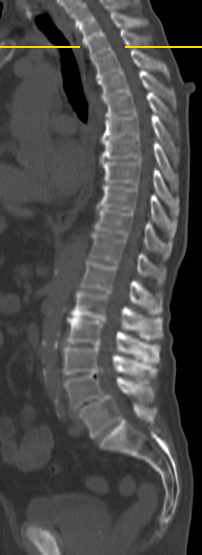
Sagittal CT along the spine; the yellow line, broken over the vertebra, marks the level of the next picture.
Level: T3.
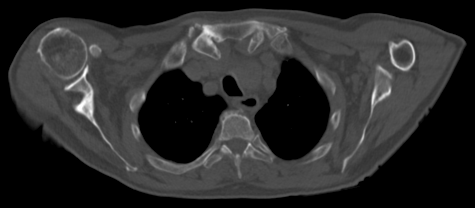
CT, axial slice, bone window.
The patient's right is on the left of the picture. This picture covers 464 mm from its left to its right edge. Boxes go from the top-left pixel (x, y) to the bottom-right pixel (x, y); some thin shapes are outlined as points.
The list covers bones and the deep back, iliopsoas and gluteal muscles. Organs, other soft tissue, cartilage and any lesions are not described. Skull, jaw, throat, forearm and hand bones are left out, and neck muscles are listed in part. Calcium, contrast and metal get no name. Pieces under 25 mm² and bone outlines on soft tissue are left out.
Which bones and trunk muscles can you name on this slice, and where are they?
The T3 vertebra is at (219, 112) to (253, 139) and (234, 155) to (240, 176). The part of T4 is at (244, 143) to (272, 162) and (204, 154) to (221, 167) and (221, 144) to (230, 153). The left 1st rib is at (267, 24) to (290, 53). Left 2nd rib: (316, 71) to (335, 94). The left 3rd rib is at (331, 111) to (340, 128). The left 4th rib is at (304, 143) to (330, 163) and (253, 135) to (272, 156). The right 1st rib is at (162, 39) to (186, 68). Right 2nd rib: (130, 92) to (144, 111). The right 3rd rib is at (131, 124) to (140, 139). Right 4th rib at outline (217, 138) (220, 140) (218, 148) (202, 164) (183, 173) (156, 168) (147, 157) (150, 155) (173, 164) (192, 163) (211, 148). Sternum: (195, 20) to (258, 42). Left clavicle: (248, 31) to (264, 51). The right clavicle is at (190, 34) to (220, 59). Left humerus: (389, 39) to (415, 71). Right humerus at (37, 27) to (88, 80). Left scapula: outline (378, 65) (391, 75) (390, 93) (374, 108) (360, 148) (342, 169) (344, 159) (358, 145) (369, 119). Right scapula: outline (86, 65) (87, 78) (94, 89) (94, 118) (112, 147) (135, 167) (133, 170) (128, 170) (120, 158) (109, 151) (110, 147) (99, 131) (73, 108) (81, 95) (64, 89) and (88, 45) to (100, 56). Left deep back muscles: (244, 160) to (273, 180). Right deep back muscles: (204, 160) to (233, 182).